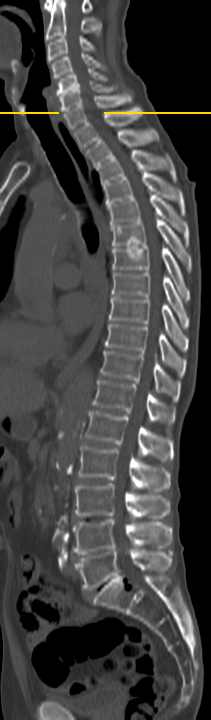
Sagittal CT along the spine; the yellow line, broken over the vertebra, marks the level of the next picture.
The line runs through the body of C7.
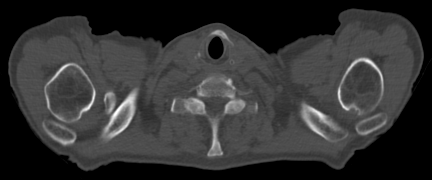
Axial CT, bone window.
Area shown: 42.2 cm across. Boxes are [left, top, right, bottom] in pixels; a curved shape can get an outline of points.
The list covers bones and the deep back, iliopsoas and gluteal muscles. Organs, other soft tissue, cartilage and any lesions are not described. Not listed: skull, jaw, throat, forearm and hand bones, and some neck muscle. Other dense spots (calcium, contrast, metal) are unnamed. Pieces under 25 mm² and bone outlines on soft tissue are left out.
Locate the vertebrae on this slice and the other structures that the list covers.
Structures:
- C7 vertebra: [189, 78, 251, 98] and [224, 99, 245, 114] and [193, 105, 205, 114]
- Part of T1: [172, 98, 205, 114] and [207, 121, 221, 155] and [247, 102, 257, 114]
- Left clavicle: [299, 102, 346, 140]
- Right clavicle: [99, 87, 138, 141]
- Left humerus: [337, 56, 384, 117]
- Right humerus: [44, 62, 95, 123]
- Left scapula: [355, 112, 386, 135]
- Right scapula: [43, 120, 75, 145] and [103, 91, 116, 118]
- Left deep back muscles (part): [222, 119, 251, 149]
- Right deep back muscles (part): [175, 118, 205, 147]